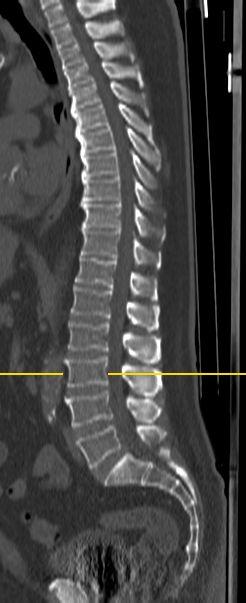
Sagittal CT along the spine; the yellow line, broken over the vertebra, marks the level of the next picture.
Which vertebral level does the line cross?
The line crosses the L3 vertebral body.
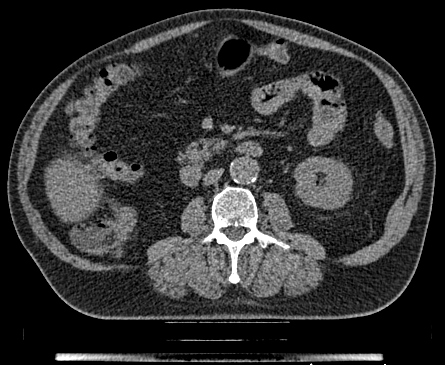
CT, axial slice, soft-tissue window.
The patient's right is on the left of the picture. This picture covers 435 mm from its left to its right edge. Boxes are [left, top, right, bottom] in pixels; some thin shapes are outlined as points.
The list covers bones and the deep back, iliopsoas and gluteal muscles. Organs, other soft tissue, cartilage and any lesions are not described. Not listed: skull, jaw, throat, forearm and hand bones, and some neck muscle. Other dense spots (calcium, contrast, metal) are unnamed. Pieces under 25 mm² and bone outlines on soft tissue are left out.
[{"structure": "L3 vertebra", "location": "outline 226,188 247,189 256,205 254,228 288,246 271,241 266,241 265,245 254,236 253,241 243,244 237,252 236,282 229,279 232,259 228,246 214,236 206,239 215,228 212,203"}, {"structure": "left deep back muscles", "location": "[241, 246, 316, 295]"}, {"structure": "right deep back muscles", "location": "[154, 248, 228, 295]"}, {"structure": "left psoas", "location": "[263, 194, 291, 233]"}, {"structure": "right psoas", "location": "[181, 199, 205, 234]"}]